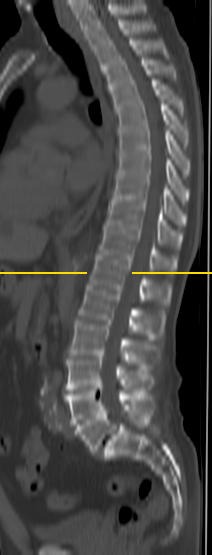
Sagittal CT along the spine; the yellow line, broken over the vertebra, marks the level of the next picture.
The slice is at T12.
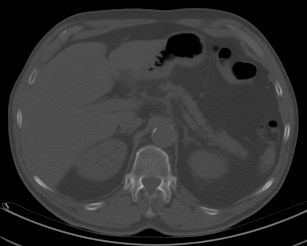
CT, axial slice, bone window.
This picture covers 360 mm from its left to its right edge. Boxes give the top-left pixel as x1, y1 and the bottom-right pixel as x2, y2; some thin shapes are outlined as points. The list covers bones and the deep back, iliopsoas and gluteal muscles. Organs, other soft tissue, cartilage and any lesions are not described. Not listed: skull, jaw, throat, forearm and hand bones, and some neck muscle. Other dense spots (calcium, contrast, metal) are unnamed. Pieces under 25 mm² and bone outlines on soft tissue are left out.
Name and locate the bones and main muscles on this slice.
[{"structure": "part of T11", "location": "x1=147 y1=210 x2=151 y2=215"}, {"structure": "T12 vertebra", "location": "x1=130 y1=146 x2=170 y2=202"}, {"structure": "left 8th rib", "location": "x1=276 y1=83 x2=281 y2=95"}, {"structure": "left 9th rib", "location": "x1=284 y1=124 x2=289 y2=140"}, {"structure": "left 10th rib", "location": "x1=255 y1=179 x2=273 y2=194"}, {"structure": "left 11th rib", "location": "x1=201 y1=207 x2=218 y2=214"}, {"structure": "left 12th rib", "location": "x1=170 y1=176 x2=176 y2=189"}, {"structure": "right 8th rib", "location": "x1=29 y1=68 x2=36 y2=84"}, {"structure": "right 9th rib", "location": "x1=17 y1=109 x2=20 y2=126"}, {"structure": "right 10th rib", "location": "x1=34 y1=176 x2=51 y2=190"}, {"structure": "right 11th rib", "location": "x1=85 y1=203 x2=102 y2=209"}, {"structure": "right 12th rib", "location": "x1=123 y1=175 x2=131 y2=189"}, {"structure": "left deep back muscles", "location": "x1=156 y1=199 x2=207 y2=225"}, {"structure": "right deep back muscles", "location": "x1=87 y1=196 x2=144 y2=223"}]